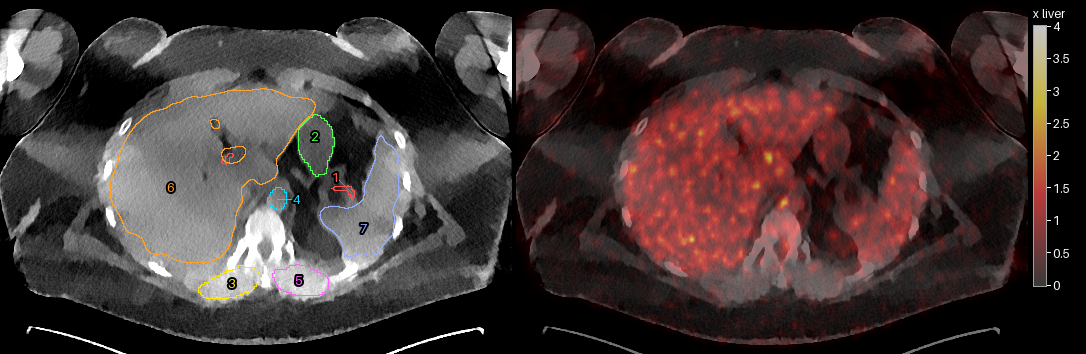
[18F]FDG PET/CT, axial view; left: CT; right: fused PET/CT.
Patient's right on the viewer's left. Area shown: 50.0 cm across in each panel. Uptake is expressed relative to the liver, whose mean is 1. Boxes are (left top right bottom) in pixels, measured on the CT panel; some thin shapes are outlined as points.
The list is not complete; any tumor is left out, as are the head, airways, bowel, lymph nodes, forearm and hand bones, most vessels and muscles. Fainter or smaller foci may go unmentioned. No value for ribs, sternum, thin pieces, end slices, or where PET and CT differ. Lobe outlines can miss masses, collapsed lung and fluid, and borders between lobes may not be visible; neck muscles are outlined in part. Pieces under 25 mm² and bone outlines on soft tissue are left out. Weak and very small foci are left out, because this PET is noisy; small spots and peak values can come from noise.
Abdominal level.
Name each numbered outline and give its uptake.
1: portal and splenic vein
2: stomach, mean uptake 0.6 times the liver's
3: right deep back muscles, mean uptake 0.2 times the liver's
4: aorta, mean uptake 0.7 times the liver's
5: left deep back muscles, mean uptake 0.2 times the liver's
6: liver, mean uptake on this slice 1.0 times the whole liver's mean
7: spleen, mean uptake 0.9 times the liver's
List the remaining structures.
Inferior vena cava: (248 179 256 185)
Left humerus: (498 52 511 77)
Right humerus: (4 35 22 79); mean uptake 0.3 times the liver's
Vertebra: (242 210 284 268); mean uptake 0.9 times the liver's
Right ribs: (118 118 131 134) and (104 161 111 175) and (106 208 114 226) and (226 239 246 267) and (149 262 171 275)
Left ribs: (395 132 404 147) and (403 173 410 189) and (394 218 402 238) and (285 242 294 258) and (337 263 357 278)